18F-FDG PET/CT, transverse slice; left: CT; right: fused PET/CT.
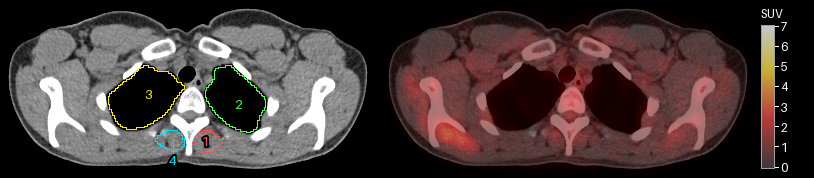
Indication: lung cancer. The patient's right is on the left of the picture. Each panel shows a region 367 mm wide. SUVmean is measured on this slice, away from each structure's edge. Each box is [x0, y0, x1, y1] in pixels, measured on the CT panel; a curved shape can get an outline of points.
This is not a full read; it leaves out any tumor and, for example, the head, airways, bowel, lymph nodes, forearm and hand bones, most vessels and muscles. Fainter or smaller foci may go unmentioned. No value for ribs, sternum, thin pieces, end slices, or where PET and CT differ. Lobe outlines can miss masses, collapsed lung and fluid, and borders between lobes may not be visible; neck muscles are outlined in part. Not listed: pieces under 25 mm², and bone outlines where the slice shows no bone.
The slice passes through the chest.
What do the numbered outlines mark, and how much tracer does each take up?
1: left deep back muscles, SUVmean 0.9
2: left upper lobe, SUVmean 0.5
3: right upper lobe, SUVmean 0.5
4: right deep back muscles, SUVmean 1.0
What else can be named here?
Left clavicle: [200, 38, 231, 56]; SUVmean 1.2
Right clavicle: [140, 39, 174, 59]; SUVmean 1.0
Left scapula: outline 321,77 330,78 334,87 322,101 325,117 323,141 319,148 315,148 317,130 311,123 290,131 290,128 308,108 313,85; SUVmean 1.3
Right scapula: outline 47,77 59,82 65,110 82,128 60,123 55,128 57,146 49,140 47,119 51,101 40,87 40,81; SUVmean 1.4
Vertebra: [178, 87, 204, 112] and outline 178,118 188,124 203,118 208,121 191,138 190,154 186,154 185,135 172,123 172,119; SUVmean 1.9
Right ribs: [123, 64, 141, 78] and [97, 95, 105, 109] and [101, 121, 117, 134]
Left ribs: [234, 62, 250, 78] and [266, 98, 278, 115] and [251, 128, 270, 140]
There is a focus of increased uptake at the level of the chest, 12 cm right of the midline, next to the right scapula (peak SUV 3.0 in this picture), at [59, 124, 86, 144].